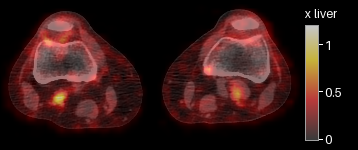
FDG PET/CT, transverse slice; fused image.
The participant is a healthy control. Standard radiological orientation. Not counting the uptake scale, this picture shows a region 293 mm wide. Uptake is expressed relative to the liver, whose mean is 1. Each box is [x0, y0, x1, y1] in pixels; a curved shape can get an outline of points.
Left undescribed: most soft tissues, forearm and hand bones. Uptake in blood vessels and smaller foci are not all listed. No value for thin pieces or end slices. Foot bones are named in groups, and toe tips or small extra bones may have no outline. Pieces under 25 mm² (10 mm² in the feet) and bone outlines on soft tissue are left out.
Knee region.
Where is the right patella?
At [47, 19, 72, 30].
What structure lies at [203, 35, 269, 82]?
Left femur, mean uptake 0.1 times the liver's.
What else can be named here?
Left patella: [231, 16, 258, 29]
Right femur: [33, 39, 97, 83]; mean uptake 0.1 times the liver's